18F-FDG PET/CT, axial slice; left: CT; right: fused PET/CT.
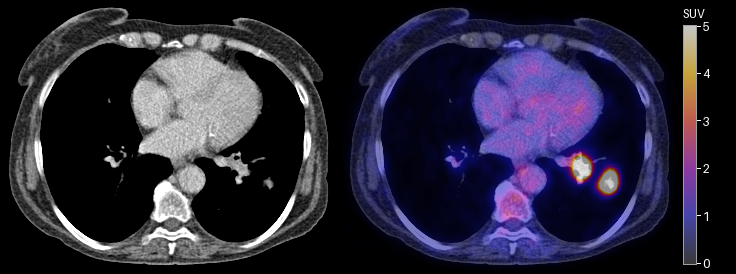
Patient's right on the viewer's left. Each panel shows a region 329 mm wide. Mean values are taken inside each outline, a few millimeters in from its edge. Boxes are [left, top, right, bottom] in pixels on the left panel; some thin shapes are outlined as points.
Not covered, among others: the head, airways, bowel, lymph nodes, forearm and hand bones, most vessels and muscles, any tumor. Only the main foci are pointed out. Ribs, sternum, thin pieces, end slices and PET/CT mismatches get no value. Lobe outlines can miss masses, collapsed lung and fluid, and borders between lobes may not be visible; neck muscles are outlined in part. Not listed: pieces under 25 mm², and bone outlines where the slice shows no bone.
The slice passes through the chest.
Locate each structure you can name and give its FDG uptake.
| Structure | Location | Uptake |
|---|---|---|
| left lower lobe | [192, 119, 302, 241] | SUVmean about 0.3 |
| right lower lobe | [41, 117, 171, 241] | SUVmean about 0.3 |
| right middle lobe | [43, 45, 154, 138] | SUVmean about 0.2 |
| left upper lobe | [237, 51, 302, 143] | SUVmean about 0.3 |
| myocardium | outline 229,70 245,71 257,82 262,93 261,112 244,133 233,140 217,141 215,134 236,124 248,112 251,104 248,85 234,78 213,95 188,93 195,85 | SUVmean about 1.1 |
| left atrium | [146, 114, 214, 156] | SUVmean about 1.4 |
| right atrium | [129, 74, 171, 126] | SUVmean about 1.3 |
| left ventricle | [183, 79, 250, 133] | SUVmean about 1.7 |
| right ventricle | [155, 50, 231, 96] | SUVmean about 1.2 |
| aorta | [178, 165, 205, 193] | SUVmean about 1.7 |
| left deep back muscles | [177, 241, 211, 257] | SUVmean about 0.9 |
| right deep back muscles | [134, 239, 167, 257] | SUVmean about 0.8 |
| vertebrae (parts of two levels) | [155, 186, 189, 221] and [141, 229, 200, 243] and [169, 242, 174, 252] | SUVmean about 1.9 |
| right ribs | [40, 77, 54, 106] and [35, 142, 42, 173] and outline 55,208 84,236 98,244 113,247 97,249 75,237 64,226 55,212 | - |
| left ribs | [255, 50, 264, 56] and [295, 84, 307, 106] and [303, 133, 310, 158] and outline 291,198 293,198 293,203 290,210 281,224 268,237 258,241 253,246 241,246 250,244 264,234 282,215 | - |
There is a focus of increased uptake in the left lung field (peak over SUV 5, where the scale ends), at [229, 153, 251, 181]. A focus of increased uptake lies in the left lung field, in or next to the left lower lobe, at [256, 168, 278, 194]; peak over SUV 5, where the scale ends.